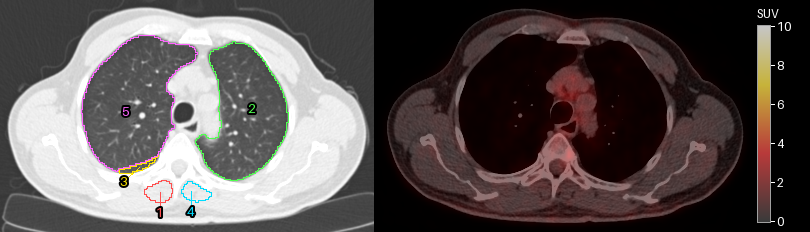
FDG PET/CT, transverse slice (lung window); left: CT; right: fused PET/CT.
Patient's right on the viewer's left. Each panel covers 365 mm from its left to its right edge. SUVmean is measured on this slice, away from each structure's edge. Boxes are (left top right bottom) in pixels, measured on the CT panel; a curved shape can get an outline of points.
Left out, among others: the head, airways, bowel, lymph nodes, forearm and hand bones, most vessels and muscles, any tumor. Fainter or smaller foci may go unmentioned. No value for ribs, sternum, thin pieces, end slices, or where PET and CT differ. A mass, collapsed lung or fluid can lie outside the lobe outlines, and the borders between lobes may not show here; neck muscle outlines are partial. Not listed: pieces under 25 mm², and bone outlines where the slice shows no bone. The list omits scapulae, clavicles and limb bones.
The slice passes through the chest.
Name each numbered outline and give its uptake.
1: right deep back muscles, SUVmean 0.8
2: left upper lobe, SUVmean 0.4
3: right lower lobe
4: left deep back muscles, SUVmean 0.8
5: right upper lobe, SUVmean 0.4
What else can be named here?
Sternum: (180 29 210 44)
Vertebrae (parts of two levels): (164 134 195 161) and (144 160 173 185) and (182 165 210 188) and (171 179 184 194); SUVmean 1.7
Right ribs: (133 27 146 34) and (78 78 86 105) and (78 127 86 151) and outline 161,154 164,158 163,165 140,182 116,182 99,173 105,171 109,174 135,174 153,166
Left ribs: (244 37 268 63) and (289 106 294 133) and (267 154 282 171) and outline 196,157 199,165 214,177 232,183 251,185 242,190 230,190 212,185 195,168